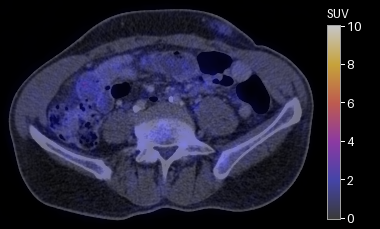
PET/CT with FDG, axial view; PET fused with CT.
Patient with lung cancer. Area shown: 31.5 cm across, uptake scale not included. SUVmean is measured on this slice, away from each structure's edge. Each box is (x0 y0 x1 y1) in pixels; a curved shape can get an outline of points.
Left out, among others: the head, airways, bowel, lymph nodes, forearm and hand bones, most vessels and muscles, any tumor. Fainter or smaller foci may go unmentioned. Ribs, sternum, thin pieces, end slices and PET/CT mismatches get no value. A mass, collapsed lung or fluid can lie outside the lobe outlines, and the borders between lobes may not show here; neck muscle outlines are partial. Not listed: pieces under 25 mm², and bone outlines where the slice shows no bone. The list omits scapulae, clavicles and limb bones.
Lower abdomen, at the iliac crests.
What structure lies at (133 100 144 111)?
Right iliac artery.
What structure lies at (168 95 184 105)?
Left iliac artery.
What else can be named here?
Left psoas muscle: (196 98 234 134); mean SUV 0.7
Right gluteus medius: outline 48,153 60,156 68,163 81,167 86,170 89,176 82,176 53,162 48,157
Left paraspinal muscles: (172 166 212 202); mean SUV 0.4
Right pelvic bone: outline 30,126 60,148 101,160 110,169 110,179 99,179 90,171 40,147 31,137; mean SUV 1.0
Vertebrae (parts of two levels): (123 118 213 177) and (146 157 155 160); mean SUV 1.4
Right iliac vein: (130 112 138 122)
Right psoas muscle: (102 112 132 142); mean SUV 0.6
Left pelvic bone: outline 294,97 301,103 299,121 252,148 224,179 217,179 214,168 220,155 261,134; mean SUV 1.1
Right paraspinal muscles: (113 163 160 202); mean SUV 0.5
Left iliacus muscle: (228 123 264 145)
Left gluteus medius: outline 284,129 288,134 274,154 240,174 233,172 245,155; mean SUV 0.5